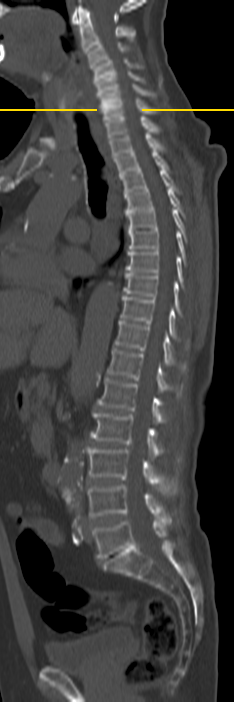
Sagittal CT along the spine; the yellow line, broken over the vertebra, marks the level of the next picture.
Level: C7.
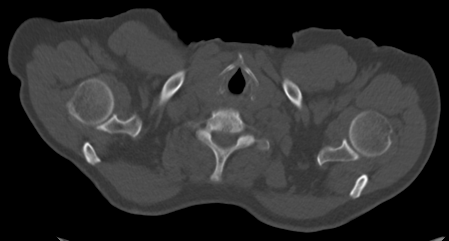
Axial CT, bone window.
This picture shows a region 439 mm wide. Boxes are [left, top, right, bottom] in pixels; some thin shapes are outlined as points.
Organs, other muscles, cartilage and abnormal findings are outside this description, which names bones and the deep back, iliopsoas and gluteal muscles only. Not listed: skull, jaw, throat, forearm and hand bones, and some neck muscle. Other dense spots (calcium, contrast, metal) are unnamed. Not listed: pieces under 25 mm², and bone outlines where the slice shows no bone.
Anatomy:
C7 vertebra: outline 229,109 238,113 245,128 235,132 212,129 209,132 212,142 226,149 234,146 241,136 248,135 252,136 252,143 230,152 218,179 213,180 215,153 198,138 198,129 187,126 187,123 203,121 197,127 203,130 213,112
Part of T1: [253, 138, 268, 149]
Left clavicle: [283, 79, 302, 110]
Right clavicle: [157, 71, 184, 108]
Left humerus: [347, 110, 393, 157]
Right humerus: [65, 78, 114, 128]
Left scapula: [317, 138, 360, 164] and [350, 174, 368, 197]
Right scapula: [97, 113, 141, 137] and [81, 142, 99, 163]
Left deep back muscles (part): [227, 150, 260, 182]
Right deep back muscles (part): [183, 141, 212, 172]